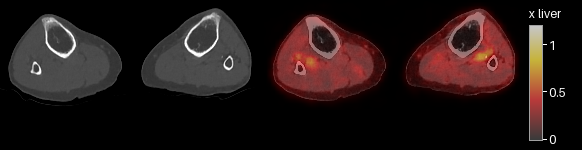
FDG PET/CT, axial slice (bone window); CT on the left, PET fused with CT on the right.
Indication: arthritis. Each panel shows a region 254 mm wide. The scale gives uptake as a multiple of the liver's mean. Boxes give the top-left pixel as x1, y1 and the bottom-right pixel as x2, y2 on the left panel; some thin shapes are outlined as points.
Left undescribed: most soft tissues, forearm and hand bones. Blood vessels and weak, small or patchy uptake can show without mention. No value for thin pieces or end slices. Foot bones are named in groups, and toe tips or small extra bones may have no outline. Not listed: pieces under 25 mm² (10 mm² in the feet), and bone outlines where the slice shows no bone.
The slice passes through the lower legs.
On this slice:
Left fibula: x1=224 y1=56 x2=232 y2=70
Right fibula: x1=31 y1=62 x2=40 y2=74
Left tibia: x1=184 y1=13 x2=220 y2=58; mean uptake 0.1 times the liver's
Right tibia: x1=43 y1=16 x2=76 y2=59; mean uptake 0.1 times the liver's